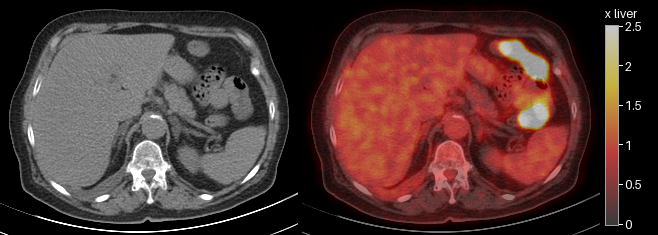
18F-FDG PET/CT, axial slice; left: CT; right: fused PET/CT.
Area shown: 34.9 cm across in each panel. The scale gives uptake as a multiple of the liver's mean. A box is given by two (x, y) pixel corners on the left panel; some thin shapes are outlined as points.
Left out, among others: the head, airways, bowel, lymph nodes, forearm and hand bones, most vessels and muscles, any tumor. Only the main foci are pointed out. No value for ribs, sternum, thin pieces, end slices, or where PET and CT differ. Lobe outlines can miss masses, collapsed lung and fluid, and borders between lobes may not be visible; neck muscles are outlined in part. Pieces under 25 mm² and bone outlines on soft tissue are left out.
Abdomen.
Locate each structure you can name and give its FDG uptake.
Left adrenal gland at (171, 118)-(187, 137). The right adrenal gland is at (113, 121)-(129, 149). The left kidney is at (179, 146)-(197, 172). Liver (34, 32)-(174, 186): mean uptake on this slice 1.0 times the whole liver's mean. Pancreas, (163, 83)-(196, 121), mean uptake 0.6 times the liver's. Spleen (198, 126)-(265, 184): mean uptake 0.9 times the liver's. The stomach is at (164, 54)-(196, 84), mean uptake 1.0 times the liver's. Aorta (141, 115)-(166, 137): mean uptake 0.9 times the liver's. Inferior vena cava at (117, 108)-(137, 120). The portal and splenic vein is at (112, 80)-(120, 88). Left deep back muscles (156, 187)-(198, 208): mean uptake 0.3 times the liver's. The right deep back muscles are at (101, 189)-(144, 212), mean uptake 0.4 times the liver's. Vertebrae (parts of two levels) (129, 141)-(166, 190) and (138, 182)-(149, 191) and (148, 194)-(152, 203): mean uptake 0.8 times the liver's. The right ribs are at (33, 78)-(40, 95) and (28, 126)-(33, 145) and (51, 181)-(67, 195) and (96, 195)-(108, 201). Left ribs: (269, 103)-(274, 118) and (243, 165)-(259, 182) and (200, 195)-(212, 199).
Further areas of uptake in the abdomen or pelvis: (198, 41)-(245, 78) and (217, 102)-(245, 128); highest among them: peak over 2.5 x liver, where the scale ends.